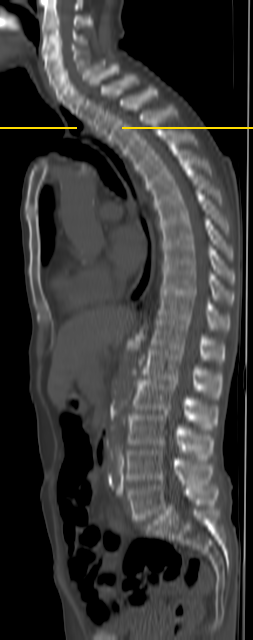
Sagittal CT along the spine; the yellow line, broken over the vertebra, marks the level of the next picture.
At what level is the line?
The line crosses the T2 vertebral body.
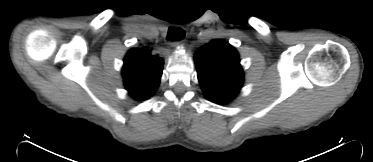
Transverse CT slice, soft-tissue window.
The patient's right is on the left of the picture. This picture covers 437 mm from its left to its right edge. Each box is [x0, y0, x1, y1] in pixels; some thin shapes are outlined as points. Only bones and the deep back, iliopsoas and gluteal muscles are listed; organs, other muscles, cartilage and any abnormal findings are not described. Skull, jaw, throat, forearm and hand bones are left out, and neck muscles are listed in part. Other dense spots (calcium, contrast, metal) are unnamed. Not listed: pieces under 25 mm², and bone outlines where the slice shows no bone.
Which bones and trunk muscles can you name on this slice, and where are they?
Anatomy:
- T2 vertebra: [166, 50, 192, 71]
- Part of T3: [169, 74, 189, 85] and [165, 92, 177, 102]
- Part of T4: [154, 101, 165, 111] and [192, 102, 202, 112] and [184, 93, 191, 98]
- Left 1st rib: [229, 38, 240, 46]
- Left 2nd rib: [240, 57, 250, 69]
- Left 3rd rib: [241, 84, 252, 95] and [192, 72, 195, 80]
- Left 4th rib: [200, 99, 242, 114]
- Right 1st rib: [125, 38, 136, 46]
- Right 2nd rib: [113, 58, 122, 70]
- Right 3rd rib: [115, 89, 126, 98] and [163, 71, 167, 79]
- Right 4th rib: [128, 99, 156, 113]
- Left clavicle: [250, 19, 268, 34]
- Right clavicle: [91, 11, 111, 28]
- Left humerus: [304, 41, 349, 85]
- Right humerus: [26, 28, 56, 61]
- Left scapula: outline 298,45 303,47 301,63 312,86 285,98 259,118 232,131 240,120 263,110 275,100 280,80 278,65 281,56 289,48
- Right scapula: outline 74,34 82,37 85,42 87,64 90,68 86,77 87,86 99,100 120,113 124,118 123,122 98,105 79,84 50,67 49,62 62,40 67,40
- Left deep back muscles: [182, 104, 203, 128]
- Right deep back muscles: [154, 101, 175, 128]